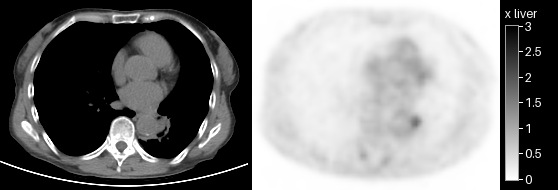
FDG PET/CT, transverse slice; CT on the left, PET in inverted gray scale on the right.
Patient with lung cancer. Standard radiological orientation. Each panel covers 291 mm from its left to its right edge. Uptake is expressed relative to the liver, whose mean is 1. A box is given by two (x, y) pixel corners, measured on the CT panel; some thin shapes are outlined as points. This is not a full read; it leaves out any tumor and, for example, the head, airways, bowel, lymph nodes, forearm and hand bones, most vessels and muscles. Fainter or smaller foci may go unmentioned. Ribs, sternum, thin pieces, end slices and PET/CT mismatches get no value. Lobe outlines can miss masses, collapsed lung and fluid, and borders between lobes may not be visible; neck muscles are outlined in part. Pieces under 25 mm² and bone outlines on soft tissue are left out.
The slice passes through the chest.
Anatomy and uptake:
Left lower lobe: (141, 103)-(201, 157); mean uptake 0.3 times the liver's
Right lower lobe: (35, 69)-(134, 154); mean uptake 0.2 times the liver's
Right middle lobe: (36, 22)-(128, 90); mean uptake 0.2 times the liver's
Left upper lobe: (144, 21)-(212, 120); mean uptake 0.2 times the liver's
Right upper lobe: (114, 23)-(143, 35)
Left atrium: (120, 82)-(162, 108); mean uptake 0.7 times the liver's
Right atrium: (110, 49)-(125, 81); mean uptake 0.8 times the liver's
Right ventricle: (138, 34)-(172, 66); mean uptake 0.8 times the liver's
Aorta: (126, 55)-(150, 79) and (137, 116)-(155, 138); mean uptake 0.7 times the liver's
Left deep back muscles: (123, 157)-(156, 172); mean uptake 0.7 times the liver's
Right deep back muscles: (90, 155)-(115, 170); mean uptake 0.5 times the liver's
Left scapula: (199, 124)-(220, 147)
Right scapula: (22, 122)-(37, 139)
Sternum: (113, 14)-(138, 22)
Vertebrae (parts of two levels): (108, 117)-(134, 153) and (113, 154)-(128, 164)
Right ribs: (55, 20)-(72, 35) and (31, 55)-(39, 71) and (28, 85)-(33, 98) and (32, 107)-(38, 122) and (44, 133)-(57, 154) and (81, 138)-(109, 159)
Left ribs: (185, 25)-(200, 39) and (211, 63)-(217, 78) and (209, 94)-(214, 108) and (198, 120)-(206, 137) and (134, 141)-(157, 162) and (171, 149)-(187, 163)
A focus of increased uptake lies in the chest, left of the midline, next to the left lower lobe, at (160, 118)-(166, 126); peak uptake 1.7 times the liver's mean.